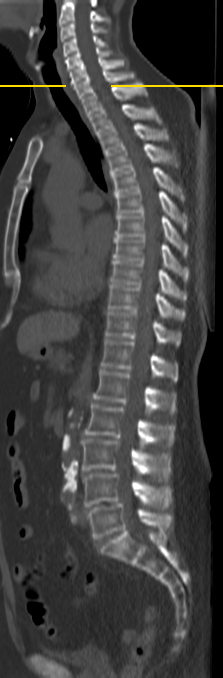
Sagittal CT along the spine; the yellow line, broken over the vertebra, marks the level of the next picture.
The slice is at C7.
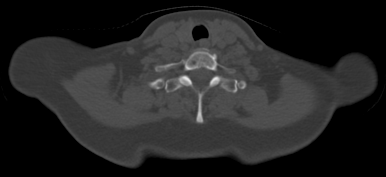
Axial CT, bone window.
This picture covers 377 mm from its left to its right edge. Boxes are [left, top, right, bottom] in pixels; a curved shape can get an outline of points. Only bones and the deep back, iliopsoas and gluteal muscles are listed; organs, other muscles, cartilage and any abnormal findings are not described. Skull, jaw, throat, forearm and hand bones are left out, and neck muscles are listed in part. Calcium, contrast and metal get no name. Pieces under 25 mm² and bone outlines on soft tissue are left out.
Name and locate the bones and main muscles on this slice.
The C7 vertebra is at [169, 52, 234, 72] and [209, 80, 219, 86]. Part of T1: [165, 75, 191, 91] and [212, 76, 236, 91] and [197, 93, 202, 122]. The left 1st rib is at [238, 81, 245, 88]. The right 1st rib is at [151, 76, 165, 88]. Left deep back muscles at [206, 90, 233, 115]. Right deep back muscles: [165, 90, 193, 114].